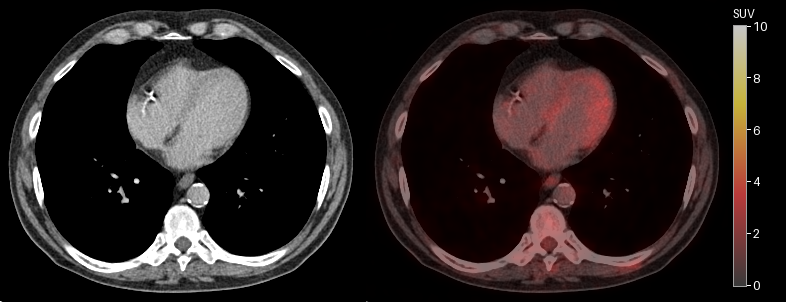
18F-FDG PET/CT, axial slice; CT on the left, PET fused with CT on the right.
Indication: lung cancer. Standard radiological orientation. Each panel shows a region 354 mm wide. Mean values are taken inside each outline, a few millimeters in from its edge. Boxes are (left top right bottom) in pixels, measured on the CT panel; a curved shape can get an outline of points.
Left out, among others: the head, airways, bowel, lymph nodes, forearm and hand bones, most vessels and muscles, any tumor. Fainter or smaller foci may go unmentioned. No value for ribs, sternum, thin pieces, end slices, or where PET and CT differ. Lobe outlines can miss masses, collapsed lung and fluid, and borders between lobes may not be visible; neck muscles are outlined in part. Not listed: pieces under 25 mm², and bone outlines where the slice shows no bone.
Chest.
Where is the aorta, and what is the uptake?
At (187 183 209 207); SUVmean 1.3.
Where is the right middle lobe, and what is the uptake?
At (36 41 161 148); SUVmean 0.2.
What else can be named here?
Left upper lobe: outline 230,38 257,44 294,75 301,86 284,94 260,119 249,125 251,91 247,78 235,66 196,45 199,40; SUVmean 0.2
Left lower lobe: (198 89 326 254); SUVmean 0.3
Left deep back muscles: (188 260 235 277); SUVmean 0.8
Right atrium: (122 94 177 150); SUVmean 1.2
Vertebrae (parts of two levels): outline 174,206 189,208 197,215 197,242 215,257 213,262 207,262 197,250 188,250 193,241 181,234 172,243 178,253 168,251 160,264 150,264 151,258 168,243 165,215 and (178 255 190 270)
Myocardium: outline 218,66 235,67 246,78 250,91 250,113 246,125 238,139 224,150 213,148 230,133 242,107 241,86 235,77 227,73 211,77 183,127 179,123 191,87 211,67; SUVmean 1.8
Left atrium: (167 129 212 168); SUVmean 1.2
Right ribs: (54 61 73 82) and (30 112 40 139) and (34 168 43 207) and outline 160,233 164,242 150,260 123,270 94,270 68,251 72,248 93,260 111,265 124,263 140,257
Left ventricle: (184 74 241 147); SUVmean 1.8
Left ribs: (276 57 301 76) and (319 108 330 134) and (318 166 327 208) and outline 203,231 222,251 238,257 263,257 284,251 263,265 231,262 216,257 201,240
Right deep back muscles: (138 260 178 279); SUVmean 0.9
Right lower lobe: (36 143 172 260); SUVmean 0.4
Sternum: (163 33 184 38)
Right ventricle: (150 61 210 119); SUVmean 1.2